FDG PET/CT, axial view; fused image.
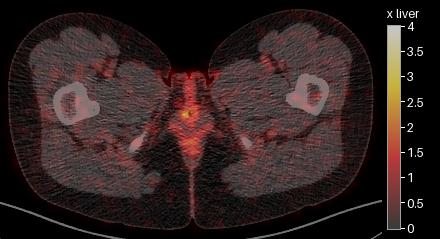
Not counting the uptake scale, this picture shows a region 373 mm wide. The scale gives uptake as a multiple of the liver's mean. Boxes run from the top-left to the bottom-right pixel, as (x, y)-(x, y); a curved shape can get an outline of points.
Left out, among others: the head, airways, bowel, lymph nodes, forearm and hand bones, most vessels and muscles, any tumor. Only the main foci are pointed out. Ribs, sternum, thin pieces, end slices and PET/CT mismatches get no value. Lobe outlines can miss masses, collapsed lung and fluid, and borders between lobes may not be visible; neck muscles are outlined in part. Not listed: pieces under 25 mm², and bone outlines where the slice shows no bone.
Pelvic level.
The left gluteus maximus is at (225, 124)-(338, 195), mean uptake 0.2 times the liver's. Right gluteus maximus (42, 130)-(157, 195): mean uptake 0.2 times the liver's. The left ischium is at (239, 135)-(250, 147). Right ischium: (130, 132)-(146, 152). Left femur (286, 73)-(328, 115): mean uptake 0.4 times the liver's. Right femur, (53, 81)-(98, 125), mean uptake 0.3 times the liver's.